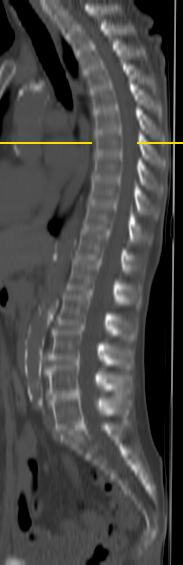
The yellow line on this side view shows where the following axial slice lies.
The slice is at T8.
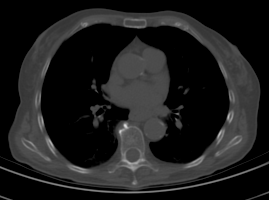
Axial CT, bone window.
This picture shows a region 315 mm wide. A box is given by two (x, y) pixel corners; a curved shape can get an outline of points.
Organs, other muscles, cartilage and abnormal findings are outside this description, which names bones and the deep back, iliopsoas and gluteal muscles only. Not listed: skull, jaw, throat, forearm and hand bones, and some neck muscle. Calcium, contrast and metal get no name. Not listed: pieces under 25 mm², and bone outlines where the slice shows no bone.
[{"structure": "T8 vertebra", "location": "(108, 125)-(157, 172)"}, {"structure": "left 3rd rib", "location": "(188, 30)-(200, 40)"}, {"structure": "left 4th rib", "location": "(219, 63)-(226, 78)"}, {"structure": "left 5th rib", "location": "(229, 91)-(234, 103)"}, {"structure": "left 6th rib", "location": "(227, 111)-(233, 123)"}, {"structure": "left 7th rib", "location": "(216, 129)-(224, 144)"}, {"structure": "left 8th rib", "location": "(184, 156)-(204, 168)"}, {"structure": "right 3rd rib", "location": "(71, 24)-(83, 33)"}, {"structure": "right 4th rib", "location": "(41, 59)-(48, 77)"}, {"structure": "right 5th rib", "location": "(35, 92)-(40, 107)"}, {"structure": "right 6th rib", "location": "(38, 115)-(43, 130)"}, {"structure": "right 7th rib", "location": "(46, 137)-(56, 156)"}, {"structure": "right 8th rib", "location": "(67, 165)-(91, 173)"}, {"structure": "sternum", "location": "(123, 18)-(146, 27)"}, {"structure": "left scapula", "location": "(216, 136)-(241, 155)"}, {"structure": "right scapula", "location": "(22, 139)-(49, 160)"}, {"structure": "left deep back muscles", "location": "(138, 168)-(165, 181)"}, {"structure": "right deep back muscles", "location": "(105, 169)-(129, 182)"}]